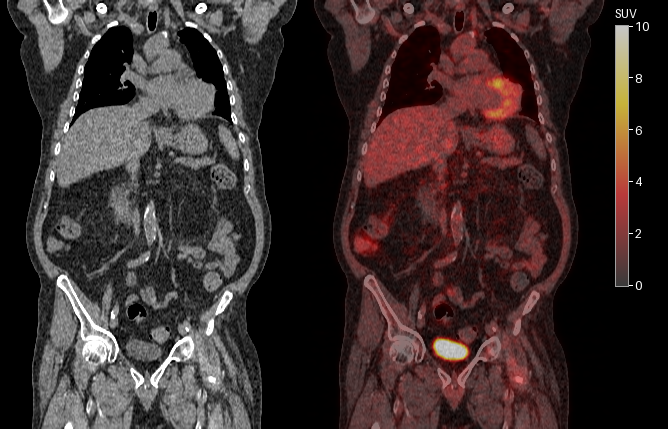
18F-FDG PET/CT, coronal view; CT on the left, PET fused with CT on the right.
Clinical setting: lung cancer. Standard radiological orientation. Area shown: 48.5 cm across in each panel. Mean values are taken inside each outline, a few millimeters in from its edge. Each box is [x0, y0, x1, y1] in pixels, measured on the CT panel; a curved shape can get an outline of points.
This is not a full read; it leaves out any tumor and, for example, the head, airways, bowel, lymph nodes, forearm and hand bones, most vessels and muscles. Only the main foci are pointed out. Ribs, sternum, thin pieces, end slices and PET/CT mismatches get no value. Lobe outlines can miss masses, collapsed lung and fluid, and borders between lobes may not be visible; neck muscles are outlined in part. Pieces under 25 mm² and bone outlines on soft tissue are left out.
The plane lies in the middle of the trunk.
On this slice:
- Urinary bladder: [126, 339, 161, 361]; peak above SUV 10, the top of the scale
- Liver: [56, 107, 134, 186] and [137, 126, 150, 156]; SUVmean 2.4
- Left lower lobe: [213, 92, 231, 121]; SUVmean 0.5, well below the liver
- Right lower lobe: [72, 84, 133, 123]; SUVmean 0.6, well below the liver
- Right middle lobe: [83, 75, 134, 93]; SUVmean 0.8, well below the liver
- Left upper lobe: [178, 28, 227, 95]; SUVmean 0.7, well below the liver
- Right upper lobe: [83, 28, 131, 81]; SUVmean 0.6, well below the liver
- Pancreas: [181, 157, 212, 169] and [124, 182, 137, 194]; SUVmean 1.7, below the liver
- Spleen: [218, 126, 238, 158]
- Stomach: [160, 126, 207, 154]; SUVmean 2.2, similar to the liver
- Myocardium: outline 187,79 200,79 210,84 215,90 214,106 197,119 181,119 173,113 173,111 195,112 205,104 206,92 204,88 195,83 185,83; SUVmean 3.6, above the liver
- Left atrium: [146, 77, 183, 106]; SUVmean 1.9, below the liver
- Right atrium: [141, 97, 156, 108]; SUVmean 1.7, below the liver
- Left ventricle: [173, 84, 205, 111]; SUVmean 2.9, above the liver
- Aorta: [143, 200, 156, 243] and [144, 36, 167, 57]; SUVmean 1.8, below the liver
- Left external iliac artery: [184, 320, 190, 331]
- Right iliac artery: [126, 251, 149, 267] and [110, 305, 117, 317]; SUVmean 1.8, below the liver
- Left external iliac or femoral vein: [178, 324, 186, 334]
- Right external iliac vein: [110, 318, 117, 327]
- Inferior vena cava: outline 140,101 143,107 158,110 146,118 146,128 136,137 139,166 136,173 131,173 130,171 129,173 126,169 126,161 122,152 124,146 132,141 135,134 131,109 and [133, 208, 139, 233]; SUVmean 2.0, below the liver
- Portal and splenic vein: [173, 157, 184, 164]
- Pulmonary artery: [149, 51, 179, 72]; SUVmean 1.7, below the liver
- Right gluteus medius: [51, 298, 64, 336]; SUVmean 1.0
- Right gluteus minimus: [63, 294, 75, 336]; SUVmean 1.0
- Left iliopsoas: [193, 298, 219, 374]; SUVmean 1.4
- Right iliopsoas: [73, 287, 109, 329] and [75, 363, 87, 385]; SUVmean 1.0
- Left hip bone: outline 185,335 188,335 192,341 189,357 179,361 171,359 165,365 156,382 156,387 154,387 150,381 152,373 165,361 175,343; SUVmean 1.5
- Left ilium: [216, 290, 231, 314] and [206, 318, 212, 334]; SUVmean 1.4
- Right ilium and acetabulum: outline 62,274 66,275 78,301 93,323 99,328 107,330 114,337 118,348 118,357 113,361 109,361 108,354 105,355 102,348 97,344 83,340 80,334 79,317 67,294 57,284 57,279; SUVmean 1.2
- Right pubic bone: [130, 367, 143, 387]
- Left clavicle: [196, 4, 205, 12]
- Right clavicle: [96, 4, 106, 12]; SUVmean 1.0
- Right femur: [82, 339, 106, 364] and [64, 422, 72, 428]; SUVmean 0.7
- Right humerus: [43, 0, 67, 23]; SUVmean 0.8
- Right ribs: [108, 22, 117, 27] and [91, 36, 99, 42] and [84, 51, 88, 57] and [79, 66, 82, 74] and [76, 79, 80, 87] and [74, 92, 78, 100] and [69, 107, 74, 115] and [63, 124, 67, 132] and [55, 142, 59, 154] and [51, 172, 53, 179] and [44, 202, 45, 207]
- Left ribs: [185, 22, 196, 27] and [204, 34, 210, 40] and [218, 51, 221, 57] and [223, 66, 227, 74] and [227, 81, 231, 89] and [230, 96, 233, 104] and [232, 112, 236, 125] and [239, 133, 243, 141] and [244, 161, 247, 169] and [244, 184, 248, 192]